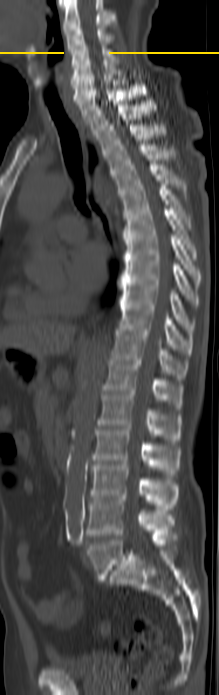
Sagittal CT along the spine; the yellow line, broken over the vertebra, marks the level of the next picture.
The slice is at C4.
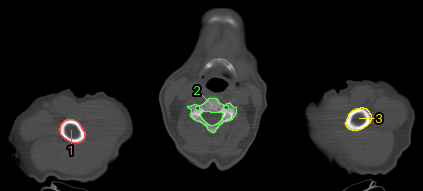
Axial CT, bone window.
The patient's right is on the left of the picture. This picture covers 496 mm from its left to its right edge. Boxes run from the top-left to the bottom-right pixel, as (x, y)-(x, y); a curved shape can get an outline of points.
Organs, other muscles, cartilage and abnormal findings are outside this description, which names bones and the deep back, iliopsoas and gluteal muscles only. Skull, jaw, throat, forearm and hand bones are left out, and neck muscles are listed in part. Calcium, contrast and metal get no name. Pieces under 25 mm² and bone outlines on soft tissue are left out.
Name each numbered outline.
1: right humerus
2: C4 vertebra
3: left humerus